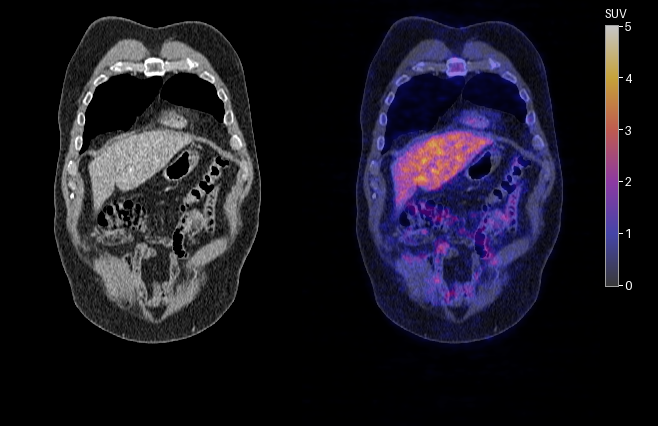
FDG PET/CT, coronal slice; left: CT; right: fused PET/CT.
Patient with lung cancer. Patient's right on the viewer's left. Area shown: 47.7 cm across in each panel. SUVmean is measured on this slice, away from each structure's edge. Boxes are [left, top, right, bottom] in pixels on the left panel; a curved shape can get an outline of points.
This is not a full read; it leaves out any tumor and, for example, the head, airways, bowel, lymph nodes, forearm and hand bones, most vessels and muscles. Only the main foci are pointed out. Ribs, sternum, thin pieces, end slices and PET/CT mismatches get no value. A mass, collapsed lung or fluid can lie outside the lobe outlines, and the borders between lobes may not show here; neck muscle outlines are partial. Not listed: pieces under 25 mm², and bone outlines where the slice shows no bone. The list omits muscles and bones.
The plane lies in the front part of the trunk.
[{"structure": "liver", "location": "[88, 131, 191, 211]", "uptake": "SUVmean 2.6"}, {"structure": "right middle lobe", "location": "[81, 92, 155, 151]", "uptake": "SUVmean 0.3, well below the liver"}, {"structure": "left upper lobe", "location": "[161, 73, 222, 121]", "uptake": "SUVmean 0.3, well below the liver"}, {"structure": "right upper lobe", "location": "[93, 75, 160, 98]", "uptake": "SUVmean 0.3, well below the liver"}, {"structure": "stomach", "location": "[162, 150, 198, 181]", "uptake": "SUVmean 0.3, well below the liver"}, {"structure": "right ventricle", "location": "[159, 107, 189, 128]"}]